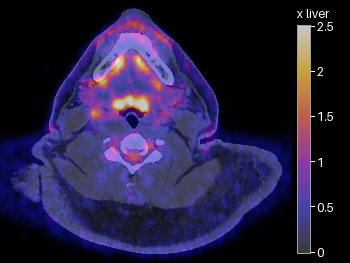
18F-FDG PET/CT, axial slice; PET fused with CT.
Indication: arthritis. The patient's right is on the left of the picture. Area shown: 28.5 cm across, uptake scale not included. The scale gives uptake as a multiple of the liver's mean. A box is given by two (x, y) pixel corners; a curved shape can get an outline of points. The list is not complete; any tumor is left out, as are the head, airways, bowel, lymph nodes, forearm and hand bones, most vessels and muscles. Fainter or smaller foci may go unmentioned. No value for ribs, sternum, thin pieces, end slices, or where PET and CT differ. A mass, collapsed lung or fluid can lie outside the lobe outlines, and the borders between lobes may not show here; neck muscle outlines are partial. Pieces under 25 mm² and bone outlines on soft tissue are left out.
Level of the middle cervical spine.
Structures:
- Left paraspinal muscles (part): (139, 169)-(155, 190); about 0.5 x liver
- Cervical vertebrae (parts of two levels): (125, 134)-(143, 144) and outline (121, 142) (134, 151) (147, 145) (145, 155) (119, 154) (132, 168) (140, 165) (149, 154) (159, 153) (160, 156) (157, 164) (143, 165) (134, 174) (133, 185) (126, 185) (129, 176) (122, 165) (105, 159) (106, 151) (119, 151)
A focus of increased uptake lies at the level of the middle of the neck, near the midline, in front of the spine, at (111, 94)-(149, 112); peak above the display maximum of 2.5 x liver. Focal uptake at the level of the middle of the neck, over 4 cm in front of the spine, at (92, 55)-(124, 86): peak above the display maximum of 2.5 x liver. A focus of increased uptake lies at the level of the middle of the neck, over 4 cm in front of the spine, near the midline, at (133, 55)-(148, 72); peak above the display maximum of 2.5 x liver. A focus of increased uptake lies at the level of the middle of the neck, right of the midline, in front of the spine, at (91, 108)-(99, 117); up to 2.0 x liver. There is a focus of increased uptake at the level of the middle of the neck, over 4 cm in front of the spine (up to 1.9 x liver), at (152, 79)-(160, 89). Focal uptake at the level of the middle of the neck, over 4 cm in front of the spine, near the midline, at (128, 22)-(143, 28): up to 1.6 x liver.